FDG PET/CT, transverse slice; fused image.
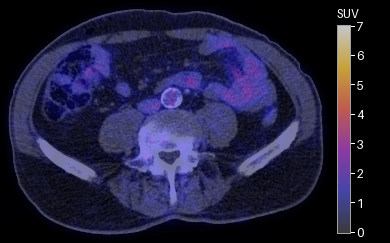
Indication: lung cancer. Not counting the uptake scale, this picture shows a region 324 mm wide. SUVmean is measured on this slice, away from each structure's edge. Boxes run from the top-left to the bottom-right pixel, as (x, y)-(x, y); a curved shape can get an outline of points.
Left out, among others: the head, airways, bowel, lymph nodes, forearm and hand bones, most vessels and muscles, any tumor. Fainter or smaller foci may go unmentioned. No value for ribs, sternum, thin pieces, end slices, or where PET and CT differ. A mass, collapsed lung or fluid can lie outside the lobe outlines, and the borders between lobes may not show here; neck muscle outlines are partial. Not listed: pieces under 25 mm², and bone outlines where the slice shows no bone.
Level of the iliac crests.
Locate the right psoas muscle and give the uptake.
At (101, 109)-(141, 151); mean SUV 0.7.
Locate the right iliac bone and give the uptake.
Outline (38, 138) (44, 139) (62, 155) (94, 170) (95, 177) (87, 180) (65, 171) (42, 152) (36, 141); mean SUV 0.8.
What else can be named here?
Aorta: (162, 89)-(178, 103)
IVC: (139, 99)-(160, 111)
Left paraspinal muscles: (179, 175)-(228, 211); mean SUV 0.8
Right paraspinal muscles: (110, 175)-(167, 214); mean SUV 0.7
Left psoas muscle: (199, 104)-(235, 144); mean SUV 0.8
Vertebrae (parts of two levels): outline (148, 122) (178, 136) (191, 136) (193, 150) (214, 155) (199, 158) (191, 169) (183, 164) (175, 165) (175, 200) (172, 203) (166, 169) (158, 166) (155, 172) (149, 169) (139, 171) (125, 163) (141, 152) (139, 132) and (156, 167)-(163, 174); mean SUV 1.4
Left iliac bone: outline (295, 119) (298, 128) (288, 148) (282, 149) (251, 174) (239, 174) (238, 167) (245, 159) (271, 144); mean SUV 0.8